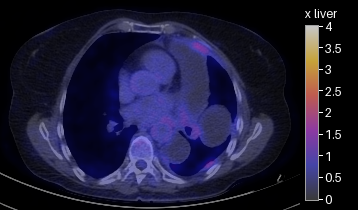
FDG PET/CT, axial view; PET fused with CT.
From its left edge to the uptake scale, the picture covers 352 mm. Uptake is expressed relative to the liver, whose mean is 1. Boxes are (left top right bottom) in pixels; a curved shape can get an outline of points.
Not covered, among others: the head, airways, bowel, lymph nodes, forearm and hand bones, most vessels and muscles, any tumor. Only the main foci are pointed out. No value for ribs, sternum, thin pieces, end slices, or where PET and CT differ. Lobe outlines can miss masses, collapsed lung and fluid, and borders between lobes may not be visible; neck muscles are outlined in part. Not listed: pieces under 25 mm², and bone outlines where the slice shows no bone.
The slice passes through the chest.
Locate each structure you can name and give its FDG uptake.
Anatomy and uptake:
Left lower lobe: (174 140 212 175); mean uptake 0.4 times the liver's
Right lower lobe: (65 124 136 178); mean uptake 0.3 times the liver's
Right middle lobe: (64 62 118 134); mean uptake 0.3 times the liver's
Left upper lobe: (208 57 236 121) and (210 136 228 157); mean uptake 0.3 times the liver's
Right upper lobe: (79 33 155 64); mean uptake 0.2 times the liver's
Left atrium: (128 96 169 121); mean uptake 0.8 times the liver's
Right atrium: (116 69 127 96)
Aorta: (151 122 189 160) and (131 71 157 95); mean uptake 0.7 times the liver's
Junction of the right ventricular outflow tract and the main pulmonary artery: (144 51 174 82); mean uptake 0.7 times the liver's
Left deep back muscles: (143 176 171 190)
Right deep back muscles: (116 176 135 189)
Left scapula: (231 124 261 159)
Right scapula: (40 123 61 158)
Sternum: (130 23 163 32)
Vertebrae (parts of two levels): (119 136 160 180) and (136 174 144 181)
Right ribs: (60 92 64 112) and (58 124 63 137) and (62 146 70 159) and (99 157 128 184) and (73 168 84 181)
Left ribs: (233 82 240 101) and (237 118 242 132) and (226 140 235 155) and outline 156,158 164,170 184,182 177,183 164,179 154,163 and (204 164 219 179)